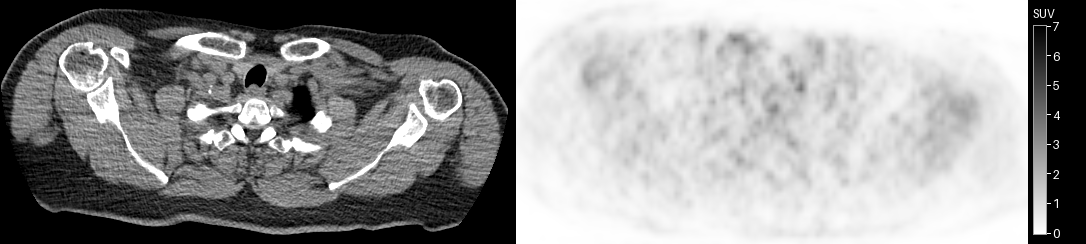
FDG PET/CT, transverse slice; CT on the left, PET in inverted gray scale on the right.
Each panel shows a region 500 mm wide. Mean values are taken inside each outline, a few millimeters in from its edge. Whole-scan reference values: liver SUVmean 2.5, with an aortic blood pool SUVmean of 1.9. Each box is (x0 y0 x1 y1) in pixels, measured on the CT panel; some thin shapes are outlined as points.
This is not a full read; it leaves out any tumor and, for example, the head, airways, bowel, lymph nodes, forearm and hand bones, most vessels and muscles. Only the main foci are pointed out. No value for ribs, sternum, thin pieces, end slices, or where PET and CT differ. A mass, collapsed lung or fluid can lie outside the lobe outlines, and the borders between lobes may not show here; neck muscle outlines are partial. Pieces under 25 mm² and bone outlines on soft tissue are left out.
Lower neck and top of the chest.
| Structure | Location | Uptake |
|---|---|---|
| left upper lobe | (295 88 311 119) | - |
| left thyroid lobe | (261 56 284 76) | - |
| right thyroid lobe | (233 56 260 76) | - |
| left deep back muscles | (255 148 288 184) | SUVmean about 1.0 |
| right deep back muscles | (211 145 245 181) | SUVmean about 1.4 |
| left clavicle | (282 39 330 60) | SUVmean about 1.5 |
| right clavicle | (176 33 244 58) | SUVmean about 1.9 |
| left humerus | (420 79 461 120) | SUVmean about 1.8 |
| right humerus | (59 42 107 92) | SUVmean about 1.6 |
| left scapula | outline 410,104 414,104 427,121 419,137 406,148 389,148 384,160 379,159 362,174 332,189 332,182 354,175 387,147 396,129 406,119 | SUVmean about 1.6 |
| right scapula | outline 107,77 112,78 119,123 131,147 166,176 165,182 149,170 145,173 147,168 141,168 140,163 135,163 134,156 127,154 125,138 115,125 102,124 98,120 87,93 and (111 48 129 67) | SUVmean about 1.3 |
| vertebrae (parts of two levels) | (238 100 270 124) and (215 126 243 148) and (261 128 288 151) | SUVmean about 2.0 |
| right ribs | (188 105 238 120) and (200 130 220 142) | - |
| left ribs | (272 108 282 114) and (311 112 330 131) and (286 138 319 151) | - |